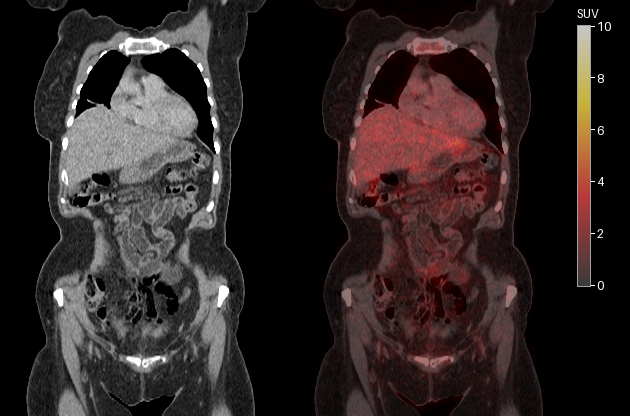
FDG PET/CT, coronal reformat; left: CT; right: fused PET/CT.
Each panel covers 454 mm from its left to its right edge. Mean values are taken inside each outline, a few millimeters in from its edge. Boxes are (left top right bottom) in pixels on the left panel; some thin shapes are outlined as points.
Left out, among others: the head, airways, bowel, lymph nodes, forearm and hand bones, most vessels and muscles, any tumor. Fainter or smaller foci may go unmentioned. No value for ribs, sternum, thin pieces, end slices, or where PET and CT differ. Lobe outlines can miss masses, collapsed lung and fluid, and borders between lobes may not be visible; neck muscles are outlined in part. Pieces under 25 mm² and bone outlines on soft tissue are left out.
The plane lies in the front part of the trunk.
Structures:
- Gallbladder: (68 184 80 194)
- Liver: (67 105 175 186); SUVmean 2.3
- Left lower lobe: (203 141 214 151)
- Right middle lobe: (76 88 114 115); SUVmean 0.5, well below the liver
- Left upper lobe: outline 170,49 182,52 199,71 205,84 205,98 207,99 208,115 212,124 212,140 201,140 199,138 197,129 200,122 188,99 170,87 161,76 145,68 143,63 145,56 161,54; SUVmean 0.4, well below the liver
- Right upper lobe: (82 51 128 89); SUVmean 0.4, well below the liver
- Stomach: (119 141 193 183); SUVmean 1.8; within 1 cm of its outline or inside it: peak SUV 4.5 in this picture
- Myocardium: outline 167,94 174,94 186,99 196,114 197,123 186,136 171,134 159,123 154,105 159,97; SUVmean 1.6, below the liver
- Right atrium: (112 88 130 115); SUVmean 1.6, below the liver
- Left ventricle: (166 101 191 132); SUVmean 1.8, below the liver
- Right ventricle: (127 86 168 134); SUVmean 1.8, below the liver
- Aorta: (119 67 139 93); SUVmean 1.9, below the liver
- Left external iliac or femoral artery: (192 343 196 355)
- Pulmonary artery: (142 73 161 85); SUVmean 1.3, below the liver
- Left iliopsoas: (202 302 217 340)
- Right iliopsoas: (70 319 83 344)
- Left ilium: (217 285 227 306); SUVmean 1.2
- Left pubic bone near the pubic tubercle: (143 356 161 366)
- Right ilium: (53 287 62 304)
- Right pubic bone near the pubic tubercle: (126 356 139 364)
- Sternum: (125 39 158 53)
- Right ribs: (100 51 106 57) and (87 66 91 74) and (76 84 81 93) and (72 99 76 108) and (67 116 72 126) and (62 139 67 149) and (62 169 67 183)
- Left ribs: (164 45 168 48) and (182 51 187 55) and (197 64 201 70) and (204 79 208 85) and (208 97 212 104) and (211 118 216 126) and (214 142 219 153) and (213 171 217 183) and (208 201 212 211)